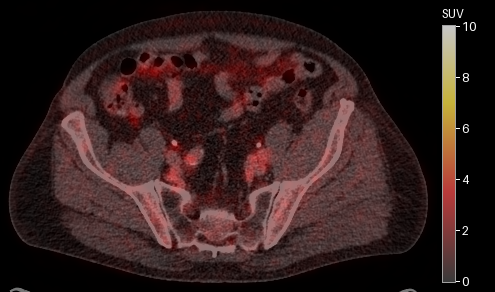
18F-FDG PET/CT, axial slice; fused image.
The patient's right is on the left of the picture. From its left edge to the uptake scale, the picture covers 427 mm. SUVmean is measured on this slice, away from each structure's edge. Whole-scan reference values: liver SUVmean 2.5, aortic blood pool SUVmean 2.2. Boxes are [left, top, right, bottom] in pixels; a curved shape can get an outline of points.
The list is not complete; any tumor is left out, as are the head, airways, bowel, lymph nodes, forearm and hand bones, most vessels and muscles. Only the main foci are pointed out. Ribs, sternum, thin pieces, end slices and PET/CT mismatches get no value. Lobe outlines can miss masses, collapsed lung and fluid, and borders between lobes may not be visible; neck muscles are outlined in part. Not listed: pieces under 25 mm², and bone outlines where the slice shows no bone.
The slice passes through the pelvis.
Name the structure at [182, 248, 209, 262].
Right deep back muscles, SUVmean 0.8.
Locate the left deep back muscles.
At [227, 252, 246, 260].
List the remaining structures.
Left gluteus minimus: outline 353,114 363,120 363,128 349,160 335,176 314,188 314,183 339,157 345,126; SUVmean 1.0
Right ilium: outline 76,111 84,117 85,130 95,156 106,171 134,184 151,180 155,183 153,190 166,220 169,247 157,240 130,194 94,173 83,162 76,143 62,126 63,118; SUVmean 1.5
Left iliac artery: [259, 151, 264, 159]
Right gluteus medius: [53, 149, 142, 227]; SUVmean 0.8
Right iliac artery: [187, 147, 202, 162]
Left iliopsoas: [263, 103, 338, 179]; SUVmean 0.9
Right iliopsoas: [88, 123, 164, 182]; SUVmean 0.8
Left gluteus maximus: [267, 203, 386, 265]; SUVmean 0.7
Left iliac vein: [247, 160, 266, 176]; SUVmean 2.2, similar to the liver
Sacrum: [156, 183, 276, 256]; SUVmean 1.0
Right gluteus maximus: [62, 214, 170, 267]; SUVmean 0.7
Left gluteus medius: outline 368,126 375,134 383,172 381,193 297,223 297,212 350,165; SUVmean 0.9
Right iliac vein: [165, 151, 179, 166]
Left ilium: outline 342,98 352,101 353,110 344,126 338,157 329,170 307,187 286,230 272,247 265,248 268,217 277,194 277,184 306,174 324,154 328,137 339,119; SUVmean 1.6
Right gluteus minimus: outline 63,135 67,135 72,140 82,162 101,182 90,179 77,168 66,150